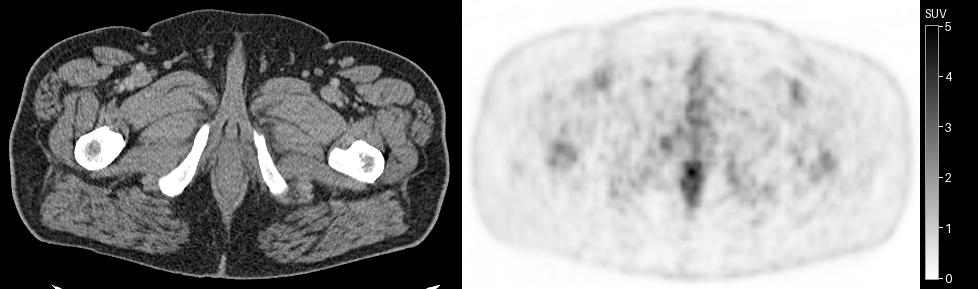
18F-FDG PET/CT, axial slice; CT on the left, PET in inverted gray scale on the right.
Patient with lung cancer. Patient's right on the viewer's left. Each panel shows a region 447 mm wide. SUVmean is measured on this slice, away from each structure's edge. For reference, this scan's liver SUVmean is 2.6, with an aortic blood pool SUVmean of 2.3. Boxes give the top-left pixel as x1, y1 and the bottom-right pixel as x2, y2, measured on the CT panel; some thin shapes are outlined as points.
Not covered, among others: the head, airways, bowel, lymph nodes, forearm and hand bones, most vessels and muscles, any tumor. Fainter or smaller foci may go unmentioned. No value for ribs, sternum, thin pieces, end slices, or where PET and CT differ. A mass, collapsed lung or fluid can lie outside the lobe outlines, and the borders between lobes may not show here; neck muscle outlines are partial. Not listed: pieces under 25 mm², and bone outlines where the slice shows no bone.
Pelvis.
On this slice:
- Left gluteus maximus: x1=264 y1=195 x2=400 y2=259; SUVmean 0.5
- Right gluteus maximus: x1=51 y1=177 x2=184 y2=250; SUVmean 0.5
- Right iliopsoas: x1=108 y1=107 x2=113 y2=117
- Left inferior pubic (ischiopubic) ramus and ischium: outline 254,131 263,137 270,160 286,184 281,193 273,193 262,176; SUVmean 1.7
- Right inferior pubic (ischiopubic) ramus and ischium: outline 205,124 209,130 192,177 180,193 165,194 159,181 184,162 193,148 194,138; SUVmean 1.4
- Left femur: x1=329 y1=140 x2=384 y2=182; SUVmean 1.3
- Right femur: x1=75 y1=126 x2=124 y2=169; SUVmean 1.5
There is increased uptake outside the named organs at x1=226 y1=168 x2=234 y2=177 (peak above SUV 5, the top of the scale).